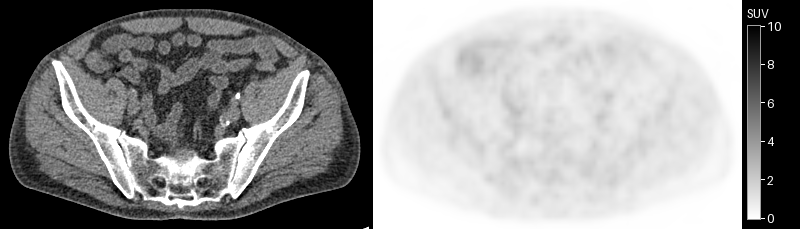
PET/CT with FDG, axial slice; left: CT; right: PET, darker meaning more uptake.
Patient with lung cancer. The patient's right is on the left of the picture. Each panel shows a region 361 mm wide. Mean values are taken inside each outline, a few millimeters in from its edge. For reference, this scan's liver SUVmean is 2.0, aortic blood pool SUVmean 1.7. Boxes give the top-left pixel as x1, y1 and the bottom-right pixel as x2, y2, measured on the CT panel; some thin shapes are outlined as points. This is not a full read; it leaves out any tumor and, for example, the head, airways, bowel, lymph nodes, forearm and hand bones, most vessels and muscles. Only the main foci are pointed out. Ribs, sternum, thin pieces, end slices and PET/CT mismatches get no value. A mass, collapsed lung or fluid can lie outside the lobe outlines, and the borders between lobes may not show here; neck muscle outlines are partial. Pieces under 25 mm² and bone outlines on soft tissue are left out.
Pelvis.
| Structure | Location | Uptake |
|---|---|---|
| left iliac artery | x1=232 y1=92 x2=240 y2=102 | - |
| right iliac artery | x1=128 y1=87 x2=135 y2=97 | - |
| left iliac vein | x1=225 y1=101 x2=240 y2=122 | - |
| right iliac vein | x1=127 y1=98 x2=138 y2=114 | - |
| right deep back muscles | x1=148 y1=201 x2=169 y2=208 | - |
| left gluteus maximus | outline 318,158 324,161 318,173 279,186 260,199 241,205 242,198 265,177 | SUVmean 0.9 |
| right gluteus maximus | outline 38,155 54,158 76,172 97,178 114,189 123,202 113,205 51,177 38,165 | SUVmean 0.7 |
| left gluteus medius | outline 330,92 337,100 338,136 335,142 311,156 262,169 267,158 318,120 322,101 | SUVmean 1.1 |
| right gluteus medius | outline 35,86 41,89 44,114 73,140 94,152 103,164 101,169 82,168 41,151 30,142 27,103 | SUVmean 0.9 |
| left gluteus minimus | outline 315,78 326,84 328,92 314,119 294,136 279,140 279,135 304,109 307,86 | SUVmean 1.1 |
| right gluteus minimus | outline 47,73 54,77 61,108 89,142 82,142 67,131 45,108 42,83 | SUVmean 1.0 |
| left iliopsoas | x1=241 y1=60 x2=303 y2=123 | SUVmean 0.9 |
| right iliopsoas | x1=68 y1=64 x2=126 y2=123 | SUVmean 1.1 |
| left ilium | outline 304,70 309,74 298,116 272,141 254,176 240,194 233,197 230,190 239,153 245,143 245,130 263,123 278,111 293,81 | SUVmean 1.4 |
| right ilium | outline 53,61 60,61 66,70 84,108 101,123 118,130 117,143 131,174 132,197 125,196 113,182 90,135 65,111 | SUVmean 1.4 |
| sacrum | x1=119 y1=135 x2=244 y2=206 | SUVmean 1.4 |